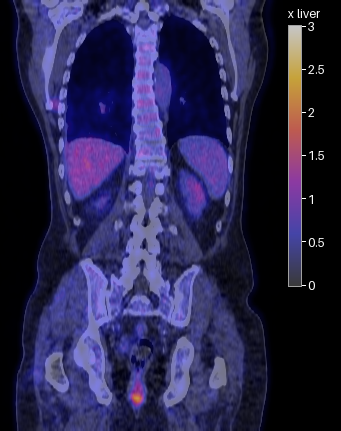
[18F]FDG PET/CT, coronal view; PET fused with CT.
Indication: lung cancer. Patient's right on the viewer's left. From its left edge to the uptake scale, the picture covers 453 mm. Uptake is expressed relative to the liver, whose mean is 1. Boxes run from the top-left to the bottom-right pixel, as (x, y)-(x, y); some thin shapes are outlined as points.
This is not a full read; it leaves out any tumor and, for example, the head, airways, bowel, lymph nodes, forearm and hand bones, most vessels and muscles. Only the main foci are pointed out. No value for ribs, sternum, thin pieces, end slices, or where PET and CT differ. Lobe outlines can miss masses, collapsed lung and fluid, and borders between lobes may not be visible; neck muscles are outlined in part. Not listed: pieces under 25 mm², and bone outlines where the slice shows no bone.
The plane lies in the back part of the trunk.
Left kidney, (180, 172)-(205, 214), mean uptake 0.9 times the liver's. Right kidney at (94, 197)-(108, 208). Liver, (65, 137)-(123, 202), mean uptake on this slice 1.0 times the whole liver's mean. Left lower lobe, (160, 53)-(228, 146), mean uptake 0.3 times the liver's. Right lower lobe (66, 72)-(132, 149): mean uptake 0.4 times the liver's. Left upper lobe, (160, 16)-(213, 55), mean uptake 0.2 times the liver's. Right upper lobe, (68, 22)-(132, 96), mean uptake 0.2 times the liver's. The spleen is at (177, 137)-(226, 199), mean uptake 0.8 times the liver's. Aorta, (153, 62)-(171, 111), mean uptake 0.7 times the liver's. Left deep back muscles at (148, 0)-(162, 8) and (166, 250)-(176, 258). Right deep back muscles: (117, 0)-(134, 8) and (114, 250)-(117, 255). Left gluteus maximus (215, 303)-(241, 368): mean uptake 0.3 times the liver's. Right gluteus maximus (37, 312)-(49, 355): mean uptake 0.4 times the liver's. Left gluteus medius (193, 275)-(218, 336): mean uptake 0.3 times the liver's. Right gluteus medius, (49, 265)-(83, 333), mean uptake 0.5 times the liver's. Left hip bone (163, 337)-(193, 405): mean uptake 0.5 times the liver's. Left ilium, (171, 265)-(198, 327), mean uptake 0.6 times the liver's. Right ilium, acetabulum and ischium (74, 259)-(111, 405): mean uptake 0.6 times the liver's. Sacrum, (124, 281)-(173, 321) and (106, 275)-(131, 318), mean uptake 0.6 times the liver's. Right clavicle: (81, 0)-(86, 2). The left femur is at (210, 359)-(226, 389). Right femur, (45, 353)-(67, 393) and (73, 350)-(76, 361), mean uptake 0.2 times the liver's. Right humerus: (42, 0)-(59, 11). The left scapula is at outline (201, 0) (232, 0) (232, 5) (228, 12) (228, 33) (236, 62) (236, 99) (232, 99) (231, 96) (235, 86) (235, 72) (229, 52) (225, 25) (215, 11) (203, 8), mean uptake 0.4 times the liver's. The right scapula is at outline (60, 0) (80, 0) (83, 3) (83, 8) (81, 15) (65, 24) (61, 33) (58, 34) (53, 65) (47, 84) (47, 93) (52, 105) (51, 108) (46, 108) (43, 59) (47, 47) (50, 47) (53, 43) (55, 33) (53, 22) (49, 18) (49, 12) (58, 5), mean uptake 0.5 times the liver's. Vertebrae (parts of 17 levels) (135, 0)-(148, 11) and (148, 3)-(168, 18) and (117, 6)-(138, 21) and (135, 25)-(156, 43) and (136, 41)-(155, 52) and (136, 53)-(155, 68) and (133, 69)-(152, 80) and (133, 81)-(152, 96) and (133, 97)-(157, 111) and (133, 112)-(160, 124) and (134, 125)-(164, 140) and (135, 141)-(165, 158) and (134, 159)-(166, 177) and (131, 181)-(140, 193) and (155, 184)-(163, 193) and outline (136, 197) (140, 197) (144, 209) (142, 218) (140, 219) (139, 230) (138, 212) (133, 211) (132, 208) (126, 211) (124, 208) (124, 203) (132, 203) and outline (156, 197) (160, 203) (163, 203) (163, 205) (166, 206) (166, 211) (158, 211) (157, 214) (153, 215) (151, 230) (149, 212) and (130, 215)-(162, 252) and (115, 222)-(121, 230) and (169, 225)-(176, 233) and (126, 237)-(159, 271) and (121, 259)-(138, 280) and (144, 262)-(160, 283): mean uptake 0.7 times the liver's. Right ribs: (102, 9)-(116, 18) and (127, 28)-(132, 30) and (76, 34)-(84, 46) and (67, 53)-(73, 65) and (63, 72)-(69, 83) and (59, 91)-(66, 99) and (58, 103)-(64, 111) and (59, 119)-(63, 130) and (59, 137)-(62, 152) and (59, 166)-(63, 177) and (129, 166)-(133, 174) and (65, 194)-(69, 202) and (73, 215)-(79, 224). Left ribs: (158, 22)-(161, 30) and (194, 22)-(205, 30) and (210, 37)-(217, 49) and (216, 53)-(222, 65) and (220, 69)-(225, 80) and (221, 87)-(227, 99) and (224, 106)-(229, 118) and (227, 128)-(231, 143) and (229, 156)-(231, 171) and (166, 169)-(169, 174) and (225, 194)-(229, 205) and (216, 222)-(220, 230).
There is also increased uptake at (134, 397)-(139, 402) (peak uptake 2.2 times the liver's mean), outside the named organs.